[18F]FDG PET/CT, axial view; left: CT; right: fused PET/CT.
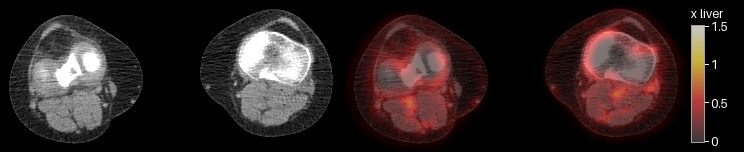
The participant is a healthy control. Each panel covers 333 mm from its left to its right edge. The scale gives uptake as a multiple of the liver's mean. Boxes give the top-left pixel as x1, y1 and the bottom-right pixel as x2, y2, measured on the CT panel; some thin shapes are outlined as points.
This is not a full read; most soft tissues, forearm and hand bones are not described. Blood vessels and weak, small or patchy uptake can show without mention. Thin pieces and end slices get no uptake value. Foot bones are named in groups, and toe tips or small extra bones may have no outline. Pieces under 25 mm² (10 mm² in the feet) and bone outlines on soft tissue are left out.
Knee region.
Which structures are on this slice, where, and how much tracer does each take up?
Outlined structures:
Right femur: x1=81 y1=46 x2=101 y2=74 and x1=38 y1=64 x2=48 y2=81
Left tibia: x1=239 y1=31 x2=310 y2=84; about 0.1 x liver
Right tibia: x1=53 y1=45 x2=93 y2=87; about 0.2 x liver